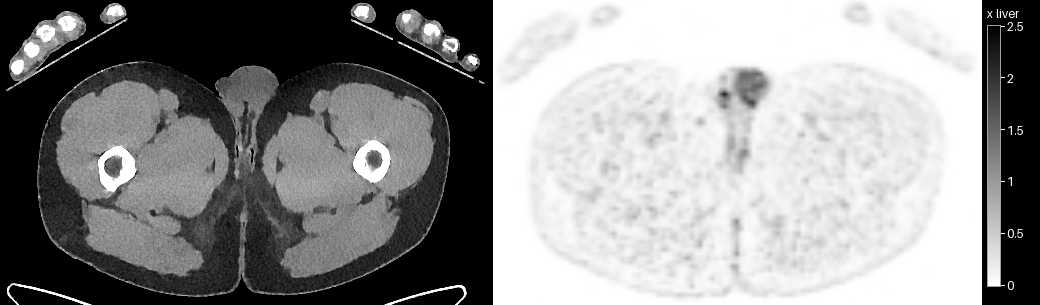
18F-FDG PET/CT, transverse slice; CT on the left, PET in inverted gray scale on the right.
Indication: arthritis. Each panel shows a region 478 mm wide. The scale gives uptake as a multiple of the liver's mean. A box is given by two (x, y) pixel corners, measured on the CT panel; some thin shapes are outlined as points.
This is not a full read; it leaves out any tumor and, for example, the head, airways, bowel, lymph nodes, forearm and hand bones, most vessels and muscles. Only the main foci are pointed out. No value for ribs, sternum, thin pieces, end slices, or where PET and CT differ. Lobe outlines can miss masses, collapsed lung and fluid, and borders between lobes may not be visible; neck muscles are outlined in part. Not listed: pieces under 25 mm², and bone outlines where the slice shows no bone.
Upper thighs.
Left gluteus maximus (288, 198)-(393, 273): mean uptake 0.2 times the liver's. Right gluteus maximus (86, 211)-(196, 271): mean uptake 0.2 times the liver's. The left femur is at (353, 139)-(391, 183), mean uptake 0.2 times the liver's. The right femur is at (97, 144)-(134, 190), mean uptake 0.3 times the liver's.